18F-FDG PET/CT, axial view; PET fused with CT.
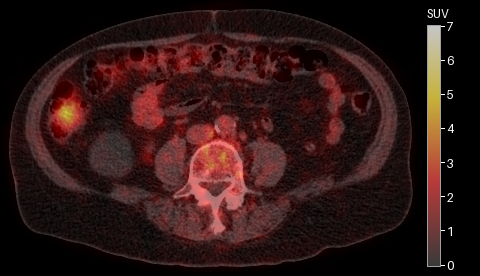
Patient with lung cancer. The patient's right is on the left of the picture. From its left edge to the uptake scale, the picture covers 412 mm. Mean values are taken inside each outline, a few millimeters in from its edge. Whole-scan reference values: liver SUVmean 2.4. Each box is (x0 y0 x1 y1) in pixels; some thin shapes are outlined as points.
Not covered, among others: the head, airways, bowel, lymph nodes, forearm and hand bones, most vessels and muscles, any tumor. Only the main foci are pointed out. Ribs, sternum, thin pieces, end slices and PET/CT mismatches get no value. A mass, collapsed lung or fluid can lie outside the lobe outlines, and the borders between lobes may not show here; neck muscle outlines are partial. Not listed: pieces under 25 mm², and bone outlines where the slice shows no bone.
The slice passes through the abdomen.
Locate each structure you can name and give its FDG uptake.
Aorta, (215 116 235 133), SUVmean 1.9, below the liver. Inferior vena cava, (187 125 212 142), SUVmean 1.8, below the liver. Left deep back muscles (225 202 283 241): SUVmean 0.8. Right deep back muscles (148 202 211 238): SUVmean 0.8. Left psoas (253 142 284 184): SUVmean 0.9. The right psoas is at (155 139 184 185), SUVmean 1.0. Vertebrae (parts of two levels), (173 142 261 215) and (199 199 206 204) and (227 199 237 209) and (213 217 223 232), SUVmean 2.5.
Further areas of uptake in the abdomen or pelvis: (61 107 71 119); peak SUV 5.0 in this picture.